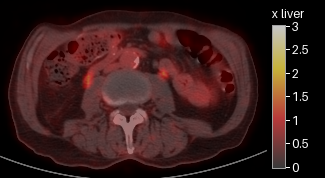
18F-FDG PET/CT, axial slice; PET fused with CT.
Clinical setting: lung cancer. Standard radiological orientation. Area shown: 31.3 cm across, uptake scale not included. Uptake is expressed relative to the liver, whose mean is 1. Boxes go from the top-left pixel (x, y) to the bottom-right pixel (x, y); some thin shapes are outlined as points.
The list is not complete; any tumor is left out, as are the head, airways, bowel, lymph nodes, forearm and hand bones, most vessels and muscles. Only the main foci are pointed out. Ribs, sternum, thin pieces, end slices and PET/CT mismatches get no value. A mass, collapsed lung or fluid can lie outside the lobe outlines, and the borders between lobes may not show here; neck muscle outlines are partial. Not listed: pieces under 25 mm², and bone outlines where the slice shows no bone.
Abdominal level.
[{"structure": "aorta", "location": "(119, 51) to (138, 67)", "uptake": "mean uptake 0.7 times the liver's"}, {"structure": "inferior vena cava", "location": "(107, 63) to (117, 70)"}, {"structure": "left deep back muscles", "location": "(135, 121) to (184, 155)", "uptake": "mean uptake 0.3 times the liver's"}, {"structure": "right deep back muscles", "location": "(75, 124) to (123, 156)", "uptake": "mean uptake 0.3 times the liver's"}, {"structure": "left psoas", "location": "(152, 75) to (173, 111)", "uptake": "mean uptake 0.2 times the liver's"}, {"structure": "right psoas", "location": "(82, 78) to (100, 115)", "uptake": "mean uptake 0.3 times the liver's"}, {"structure": "vertebrae (parts of two levels)", "location": "(137, 109) to (147, 120) and (110, 110) to (117, 117) and outline (136, 113) (141, 116) (142, 121) (131, 130) (133, 149) (129, 152) (125, 131) (120, 124) (114, 122) (114, 118) (120, 115) (124, 117) (127, 124)"}]